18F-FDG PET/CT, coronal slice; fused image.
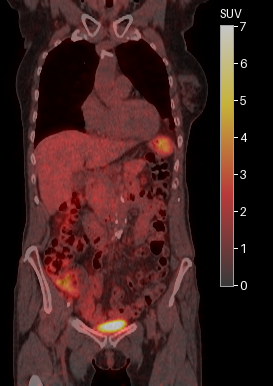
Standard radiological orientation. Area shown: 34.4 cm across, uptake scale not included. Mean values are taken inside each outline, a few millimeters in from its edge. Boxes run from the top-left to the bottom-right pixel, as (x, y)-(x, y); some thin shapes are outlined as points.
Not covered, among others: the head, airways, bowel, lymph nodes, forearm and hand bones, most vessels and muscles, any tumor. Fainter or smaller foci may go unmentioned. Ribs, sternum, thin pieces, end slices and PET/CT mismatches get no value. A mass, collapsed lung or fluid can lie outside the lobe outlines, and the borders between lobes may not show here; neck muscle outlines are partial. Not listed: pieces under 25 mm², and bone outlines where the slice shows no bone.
The plane lies in the front part of the trunk.
[{"structure": "bladder", "location": "(93, 319)-(126, 334)", "uptake": "peak above the display maximum of SUV 7"}, {"structure": "gallbladder", "location": "(71, 174)-(82, 190)", "uptake": "mean SUV 1.3, below the liver"}, {"structure": "liver", "location": "(35, 129)-(136, 214)", "uptake": "mean SUV 1.8"}, {"structure": "lower lobe of the right lung", "location": "(34, 122)-(82, 145)", "uptake": "mean SUV 0.4, well below the liver"}, {"structure": "middle lobe of the right lung", "location": "(36, 92)-(87, 125)", "uptake": "mean SUV 0.3, well below the liver"}, {"structure": "upper lobe of the left lung", "location": "(116, 41)-(172, 126)", "uptake": "mean SUV 0.3, well below the liver"}, {"structure": "upper lobe of the right lung", "location": "(39, 39)-(97, 96)", "uptake": "mean SUV 0.3, well below the liver"}, {"structure": "pancreas", "location": "(86, 174)-(109, 207) and (124, 159)-(143, 177)", "uptake": "mean SUV 1.9, similar to the liver"}, {"structure": "stomach with its contents", "location": "(149, 135)-(172, 155)", "uptake": "mean SUV 3.1, above the liver"}, {"structure": "left lobe of the thyroid", "location": "(107, 6)-(117, 16)"}, {"structure": "right lobe of the thyroid", "location": "(100, 6)-(106, 16)"}, {"structure": "heart muscle", "location": "(116, 97)-(159, 138)", "uptake": "mean SUV 1.1, below the liver"}, {"structure": "right atrium", "location": "(81, 92)-(106, 132)", "uptake": "mean SUV 1.1, below the liver"}, {"structure": "left ventricle", "location": "(126, 103)-(154, 132)", "uptake": "mean SUV 1.0, below the liver"}, {"structure": "right ventricle", "location": "(104, 109)-(128, 136)", "uptake": "mean SUV 1.1, below the liver"}, {"structure": "aorta", "location": "(94, 54)-(115, 104) and (115, 206)-(126, 233) and (116, 199)-(121, 201)", "uptake": "mean SUV 1.0, below the liver"}, {"structure": "left external iliac or femoral artery", "location": "(150, 309)-(155, 323)"}, {"structure": "right external iliac artery", "location": "(67, 298)-(70, 306)"}, {"structure": "left external iliac or femoral vein", "location": "(146, 317)-(153, 334)"}, {"structure": "right external iliac or femoral vein", "location": "(67, 305)-(71, 316)"}, {"structure": "pulmonary trunk", "location": "(114, 75)-(131, 98)", "uptake": "mean SUV 1.0, below the liver"}, {"structure": "right gluteus medius", "location": "(17, 268)-(29, 319)", "uptake": "mean SUV 0.5"}, {"structure": "left gluteus minimus", "location": "(180, 277)-(187, 288)"}, {"structure": "right gluteus minimus", "location": "(30, 268)-(40, 318)", "uptake": "mean SUV 0.6"}, {"structure": "left iliopsoas muscle", "location": "(158, 275)-(176, 331)", "uptake": "mean SUV 0.7"}, {"structure": "right iliopsoas muscle", "location": "outline (45, 275) (49, 277) (56, 289) (61, 292) (65, 302) (64, 310) (57, 320) (58, 331) (56, 338) (52, 342) (45, 342) (41, 336) (41, 330) (51, 328) (57, 323)", "uptake": "mean SUV 0.8"}, {"structure": "left iliac bone", "location": "outline (185, 257) (190, 260) (190, 265) (182, 275) (181, 282) (173, 294) (173, 301) (169, 304) (175, 288) (175, 281) (177, 280) (180, 264)", "uptake": "mean SUV 0.9"}, {"structure": "left pubis", "location": "(109, 324)-(135, 346)", "uptake": "mean SUV 1.6"}, {"structure": "right iliac bone", "location": "outline (30, 245) (35, 245) (36, 247) (40, 269) (49, 292) (49, 312) (44, 310) (43, 292) (41, 291) (38, 275) (29, 260) (24, 259) (24, 255)", "uptake": "mean SUV 1.0"}, {"structure": "right pubis", "location": "outline (76, 319) (91, 330) (105, 335) (104, 346) (100, 348) (99, 343) (89, 334) (78, 331) (71, 323) (72, 320)", "uptake": "mean SUV 1.4"}, {"structure": "left clavicle", "location": "(113, 15)-(131, 38)", "uptake": "mean SUV 0.8"}, {"structure": "right clavicle", "location": "(82, 13)-(99, 36)", "uptake": "mean SUV 0.7"}, {"structure": "right femur", "location": "(29, 375)-(42, 385)"}, {"structure": "right ribs", "location": "(71, 30)-(81, 40) and (55, 41)-(60, 46) and (43, 52)-(46, 57) and (38, 67)-(40, 74) and (35, 90)-(38, 100) and (33, 112)-(36, 121) and (30, 131)-(34, 141) and (31, 154)-(34, 164) and (31, 174)-(34, 183) and (34, 197)-(38, 203)"}, {"structure": "left ribs", "location": "(132, 30)-(139, 40) and (149, 43)-(154, 50) and (163, 60)-(166, 65) and (168, 77)-(171, 85) and (170, 99)-(173, 108) and (174, 118)-(178, 125) and (177, 135)-(181, 145) and (174, 161)-(177, 170) and (172, 178)-(177, 186)"}]